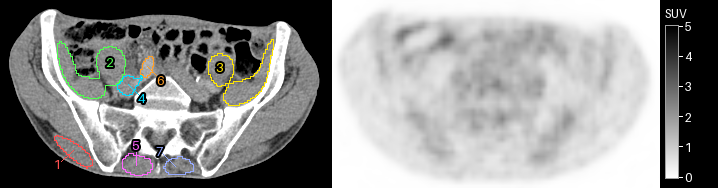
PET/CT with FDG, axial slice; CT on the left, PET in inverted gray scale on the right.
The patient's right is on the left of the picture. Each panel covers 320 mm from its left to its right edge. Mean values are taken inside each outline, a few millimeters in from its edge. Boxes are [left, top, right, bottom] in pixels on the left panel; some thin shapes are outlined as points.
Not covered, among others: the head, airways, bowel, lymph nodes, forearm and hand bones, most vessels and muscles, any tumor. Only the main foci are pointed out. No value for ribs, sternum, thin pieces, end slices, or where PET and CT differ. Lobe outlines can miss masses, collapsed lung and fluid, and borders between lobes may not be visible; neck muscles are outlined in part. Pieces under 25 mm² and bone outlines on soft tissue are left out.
The slice passes through the pelvis.
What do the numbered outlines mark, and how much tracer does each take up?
1: right gluteus maximus, SUVmean about 0.6
2: right iliopsoas, SUVmean about 0.8
3: left iliopsoas, SUVmean about 0.7
4: right iliac vein, SUVmean about 1.6
5: right deep back muscles, SUVmean about 0.7
6: right iliac artery
7: left deep back muscles, SUVmean about 0.6
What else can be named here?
Left iliac artery: [203, 79, 218, 92]
Left iliac vein: [171, 64, 210, 102]; SUVmean about 1.5
Left gluteus maximus: [226, 146, 266, 169]; SUVmean about 0.6
Left gluteus medius: outline 302,56 309,59 315,73 315,86 306,105 286,126 269,137 236,148 240,136 254,119 293,91 299,82; SUVmean about 0.7
Right gluteus medius: outline 16,56 21,56 35,82 72,116 81,138 63,134 26,103 14,80 13,59; SUVmean about 0.6
Left gluteus minimus: outline 290,39 299,49 295,80 286,94 263,108 279,91 285,78 285,55; SUVmean about 0.6
Right gluteus minimus: outline 34,30 38,30 39,63 58,97 40,85 31,68 28,47; SUVmean about 0.6
Left ilium: outline 277,23 286,23 290,29 281,85 253,113 221,165 212,174 203,175 197,156 203,144 222,128 226,107 249,103 267,82; SUVmean about 1.4
Right ilium: outline 46,10 55,12 53,42 62,77 77,95 98,103 98,120 118,149 118,162 112,171 100,168 68,101 43,71 40,15; SUVmean about 1.2
Sacrum: [99, 104, 222, 158]; SUVmean about 1.2
Vertebra: [136, 76, 189, 105]; SUVmean about 1.9